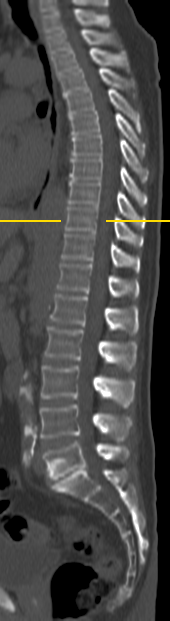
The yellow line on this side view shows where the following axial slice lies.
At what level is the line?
The line runs through the body of T10.
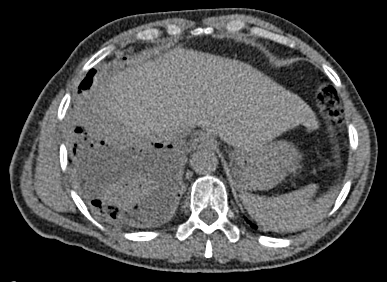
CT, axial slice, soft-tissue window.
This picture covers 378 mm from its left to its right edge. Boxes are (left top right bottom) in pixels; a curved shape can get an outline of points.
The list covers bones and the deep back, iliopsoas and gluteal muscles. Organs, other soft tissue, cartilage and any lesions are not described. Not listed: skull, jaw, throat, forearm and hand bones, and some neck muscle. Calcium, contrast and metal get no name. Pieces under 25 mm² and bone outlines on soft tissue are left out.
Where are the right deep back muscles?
At (147 234 203 256).
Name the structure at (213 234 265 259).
Left deep back muscles.
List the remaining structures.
Right 8th rib: (60 145 66 169)
Right 9th rib: (72 191 100 227)
T10 vertebra: (176 177 238 241)
Part of T9: (206 240 211 256)
Left 9th rib: (331 182 349 212)
Left 7th rib: (324 66 339 85)
Right 7th rib: (59 95 69 119)
Right 10th rib: (126 233 157 239)
Left 10th rib: (258 237 288 246)
Left 8th rib: (349 125 356 148)
Right 6th rib: (83 49 107 69)